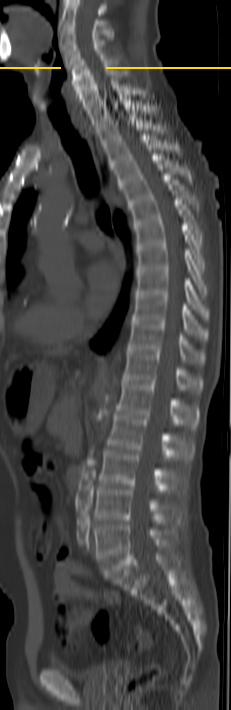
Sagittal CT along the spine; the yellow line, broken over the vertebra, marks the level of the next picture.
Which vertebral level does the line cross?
The line crosses the C5 vertebral body.
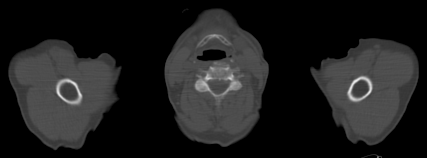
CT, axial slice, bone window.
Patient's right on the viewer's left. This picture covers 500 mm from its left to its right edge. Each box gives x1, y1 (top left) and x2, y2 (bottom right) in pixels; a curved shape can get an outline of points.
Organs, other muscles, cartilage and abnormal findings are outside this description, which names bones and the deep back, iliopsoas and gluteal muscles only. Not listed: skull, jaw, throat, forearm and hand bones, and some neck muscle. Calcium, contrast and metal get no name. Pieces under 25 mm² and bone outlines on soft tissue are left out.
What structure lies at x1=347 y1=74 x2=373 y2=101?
Left humerus.
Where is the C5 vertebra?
At x1=195 y1=66 x2=242 y2=105.
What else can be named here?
Right humerus: x1=55 y1=77 x2=81 y2=104